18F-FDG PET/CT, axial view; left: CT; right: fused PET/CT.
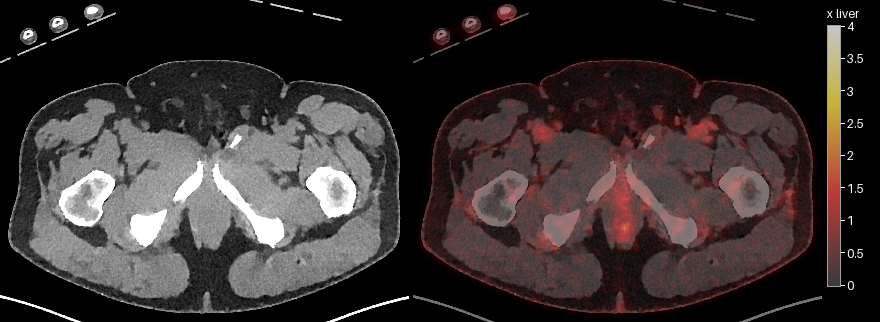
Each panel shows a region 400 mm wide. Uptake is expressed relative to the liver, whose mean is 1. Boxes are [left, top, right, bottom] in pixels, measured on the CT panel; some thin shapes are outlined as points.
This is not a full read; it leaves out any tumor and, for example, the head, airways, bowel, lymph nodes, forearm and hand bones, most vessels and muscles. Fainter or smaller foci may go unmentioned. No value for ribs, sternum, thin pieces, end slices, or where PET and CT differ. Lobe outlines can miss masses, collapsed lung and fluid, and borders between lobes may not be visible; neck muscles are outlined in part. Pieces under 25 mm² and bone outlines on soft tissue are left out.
The slice passes through the pelvis.
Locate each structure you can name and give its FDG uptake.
Left gluteus maximus, [233, 213, 377, 295], mean uptake 0.2 times the liver's. Right gluteus maximus, [35, 218, 186, 294], mean uptake 0.2 times the liver's. Left iliopsoas [303, 139, 322, 167]: mean uptake 0.2 times the liver's. Right iliopsoas [92, 132, 117, 167]: mean uptake 0.2 times the liver's. The left ischium and pubic bone are at outline 216,166 256,215 281,221 283,236 275,245 256,239 251,224 234,208 214,180, mean uptake 0.4 times the liver's. Right inferior pubic (ischiopubic) ramus and ischium outline 199,164 201,176 197,188 167,213 154,242 142,246 132,234 132,217 149,217 164,209 179,187 196,173: mean uptake 0.3 times the liver's. Left femur, [307, 166, 355, 216], mean uptake 0.3 times the liver's. Right femur, [59, 169, 114, 225], mean uptake 0.2 times the liver's.